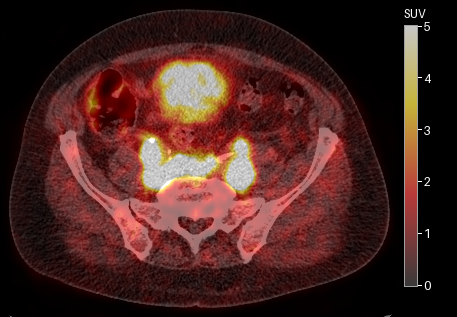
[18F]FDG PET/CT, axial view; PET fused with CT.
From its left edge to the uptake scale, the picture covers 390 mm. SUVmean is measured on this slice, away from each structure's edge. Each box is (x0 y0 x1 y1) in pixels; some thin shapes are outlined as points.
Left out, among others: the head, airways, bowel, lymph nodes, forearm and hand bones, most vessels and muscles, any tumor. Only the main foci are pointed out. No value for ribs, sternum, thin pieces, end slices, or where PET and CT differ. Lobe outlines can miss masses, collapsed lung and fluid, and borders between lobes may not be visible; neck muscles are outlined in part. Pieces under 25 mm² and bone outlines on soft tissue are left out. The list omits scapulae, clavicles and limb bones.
Pelvic level.
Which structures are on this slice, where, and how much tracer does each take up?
Outlined structures:
- Left iliac artery: (218 142 244 164)
- Right iliac artery: (144 142 169 160)
- Left iliac vein: (198 161 249 187); overlapped by the focus
- Right iliac vein: (147 159 171 183)
- Left deep back muscles: (202 238 234 266); SUVmean 0.9
- Right deep back muscles: (153 236 189 267); SUVmean 0.8
- Left gluteus maximus: (265 222 340 264); SUVmean 0.9
- Right gluteus maximus: (59 230 126 266); SUVmean 0.8
- Left gluteus medius: (273 151 349 237); SUVmean 1.0
- Right gluteus medius: (44 162 120 240); SUVmean 0.9
- Left iliopsoas: (242 134 317 195); SUVmean 0.9
- Right iliopsoas: (81 147 143 197); SUVmean 0.9
- Left hip bone: outline 323,126 337,137 324,168 276,216 264,245 245,263 237,246 243,227 259,214 263,203 287,195 305,179 314,162 319,129; SUVmean 1.2
- Right hip bone: outline 70,129 75,132 79,162 89,182 113,200 127,200 130,215 144,227 150,241 149,254 144,258 137,257 125,246 113,216 74,177 60,151 60,135; SUVmean 1.4
- Sacrum: (130 195 259 252); SUVmean 1.1
- Vertebra: (159 176 231 197)
Focal uptake at the edge of the left iliac vein, at (226 139 254 190): peak above SUV 5, the top of the scale.
Further areas of uptake in the abdomen or pelvis: (161 64 222 111) and (141 138 216 190); brightest of these: peak above SUV 5, the top of the scale.